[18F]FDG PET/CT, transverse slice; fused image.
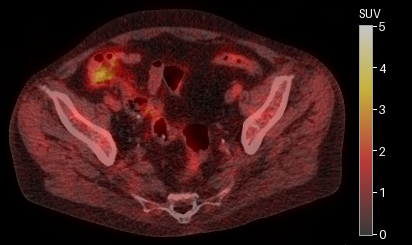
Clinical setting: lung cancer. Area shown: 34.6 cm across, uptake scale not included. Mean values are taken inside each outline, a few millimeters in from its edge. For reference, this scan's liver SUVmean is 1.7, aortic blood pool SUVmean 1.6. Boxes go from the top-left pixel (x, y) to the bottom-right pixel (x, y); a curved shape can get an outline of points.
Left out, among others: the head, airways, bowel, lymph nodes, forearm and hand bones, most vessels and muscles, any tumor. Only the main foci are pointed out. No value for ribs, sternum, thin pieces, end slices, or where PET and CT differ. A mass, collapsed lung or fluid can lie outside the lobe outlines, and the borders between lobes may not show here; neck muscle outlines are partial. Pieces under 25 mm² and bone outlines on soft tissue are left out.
The slice passes through the pelvis.
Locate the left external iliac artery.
At (233, 84) to (241, 91).
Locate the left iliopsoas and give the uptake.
Outline (281, 65) (287, 65) (289, 71) (274, 78) (264, 100) (250, 114) (245, 114) (240, 109) (237, 92) (252, 89); SUVmean 1.0.
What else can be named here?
Right gluteus minimus: outline (39, 98) (49, 102) (59, 123) (89, 147) (93, 158) (59, 140) (43, 126) (36, 109); SUVmean 0.8
Right external iliac artery: (104, 96) to (112, 103)
Left gluteus minimus: outline (302, 76) (313, 79) (306, 108) (268, 140) (268, 130) (288, 108) (294, 82); SUVmean 0.9
Right ilium: outline (43, 85) (51, 92) (66, 96) (80, 115) (109, 132) (115, 144) (115, 157) (110, 165) (105, 165) (63, 124) (53, 99) (40, 88); SUVmean 1.3
Left external iliac vein: (225, 89) to (236, 101)
Right gluteus medius: outline (25, 109) (35, 113) (43, 135) (72, 150) (96, 174) (83, 174) (72, 166) (34, 157) (20, 126) (20, 112); SUVmean 1.1
Right gluteus maximus: (42, 162) to (141, 218); SUVmean 0.8
Right iliopsoas: outline (57, 84) (97, 104) (106, 105) (109, 112) (106, 126) (99, 126) (80, 114) (66, 95) (54, 89); SUVmean 0.9
Left ilium: (242, 75) to (293, 154); SUVmean 1.3
Right external iliac vein: (110, 101) to (121, 111)
Sacrum: outline (227, 187) (229, 191) (219, 205) (205, 203) (199, 206) (186, 222) (177, 220) (166, 209) (144, 211) (134, 197) (164, 204) (171, 193) (196, 193) (199, 199) (207, 201); SUVmean 0.7
Left gluteus medius: outline (317, 79) (326, 82) (329, 90) (326, 124) (298, 145) (276, 157) (268, 157) (273, 142) (291, 125) (310, 114) (314, 106) (311, 89); SUVmean 1.0
Left gluteus maximus: outline (313, 136) (318, 139) (318, 161) (309, 177) (249, 205) (227, 209) (225, 201) (228, 196); SUVmean 0.8